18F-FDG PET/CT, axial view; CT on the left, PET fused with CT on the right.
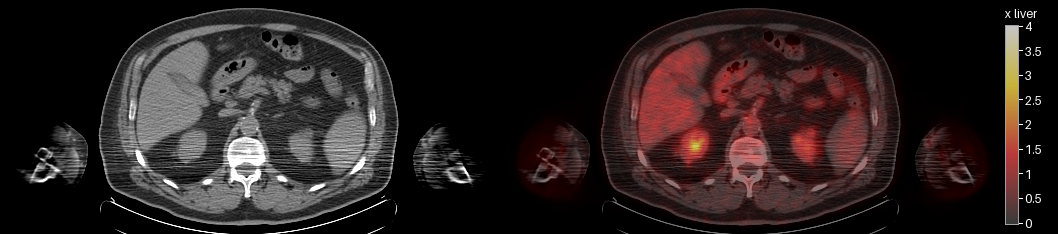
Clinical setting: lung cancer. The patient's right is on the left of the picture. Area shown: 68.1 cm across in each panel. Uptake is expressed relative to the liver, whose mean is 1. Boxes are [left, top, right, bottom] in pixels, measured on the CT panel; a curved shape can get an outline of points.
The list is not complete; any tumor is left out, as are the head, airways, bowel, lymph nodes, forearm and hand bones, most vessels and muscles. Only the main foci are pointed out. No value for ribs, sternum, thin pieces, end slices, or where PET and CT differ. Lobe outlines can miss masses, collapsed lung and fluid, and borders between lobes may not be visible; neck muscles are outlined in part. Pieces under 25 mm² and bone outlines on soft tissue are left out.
The slice passes through the abdomen.
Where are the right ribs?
At [129, 102, 134, 118] and [135, 151, 143, 164] and [164, 179, 176, 187] and [202, 179, 212, 184].
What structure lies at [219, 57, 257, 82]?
Stomach, mean uptake 0.8 times the liver's.
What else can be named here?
Inferior vena cava: [219, 108, 235, 116]
Aorta: [239, 116, 258, 135]; mean uptake 1.0 times the liver's
Left ribs: [370, 109, 375, 124] and [351, 158, 364, 173] and [277, 176, 286, 181] and [310, 184, 324, 190]
Liver: [136, 41, 209, 150] and [218, 45, 225, 49]; mean uptake on this slice 1.0 times the whole liver's mean
Right kidney: [178, 130, 206, 160]; mean uptake 1.9 times the liver's
Left deep back muscles: [252, 180, 304, 210]; mean uptake 0.3 times the liver's
Gallbladder: [169, 74, 197, 93]
Pancreas: [238, 74, 291, 103]; mean uptake 0.6 times the liver's
Right deep back muscles: [186, 183, 241, 210]; mean uptake 0.3 times the liver's
Spleen: [323, 113, 366, 174]; mean uptake 0.7 times the liver's
Left adrenal gland: [273, 114, 282, 118]
Vertebrae (parts of two levels): [228, 137, 263, 182] and [255, 169, 260, 177] and [235, 175, 256, 196]; mean uptake 0.9 times the liver's
Left kidney: [289, 130, 312, 161]; mean uptake 1.4 times the liver's
Portal and splenic vein: [238, 88, 268, 97]
Increased uptake in or close to the right kidney lies at [188, 140, 199, 151]; peak uptake 3.1 times the liver's mean.